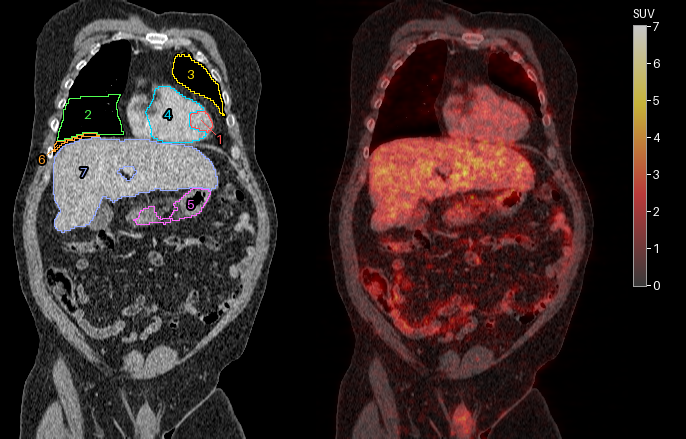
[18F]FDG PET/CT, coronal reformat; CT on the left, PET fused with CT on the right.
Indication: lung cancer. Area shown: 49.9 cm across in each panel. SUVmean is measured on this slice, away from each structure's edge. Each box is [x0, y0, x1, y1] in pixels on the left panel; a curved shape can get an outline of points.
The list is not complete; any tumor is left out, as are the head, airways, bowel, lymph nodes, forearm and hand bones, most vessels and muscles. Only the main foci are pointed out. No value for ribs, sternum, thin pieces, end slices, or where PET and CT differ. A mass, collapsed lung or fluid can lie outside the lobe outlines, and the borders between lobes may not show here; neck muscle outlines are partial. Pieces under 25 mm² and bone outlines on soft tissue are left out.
The plane lies in the front part of the trunk.
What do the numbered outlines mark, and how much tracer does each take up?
1: myocardium
2: right middle lobe, SUVmean about 0.5
3: left upper lobe, SUVmean about 0.6
4: right ventricle, SUVmean about 1.9
5: stomach, SUVmean about 1.8
6: right lower lobe
7: liver, SUVmean about 2.8
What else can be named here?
Gallbladder: [89, 204, 112, 230]; SUVmean about 1.5
Right upper lobe: [69, 41, 129, 97]; SUVmean about 0.5
Right atrium: [124, 96, 150, 136]; SUVmean about 1.4
Portal and splenic vein: [122, 167, 133, 173]
Sternum: [146, 34, 166, 46]
Right ribs: [92, 43, 98, 53] and [77, 62, 85, 68] and [65, 81, 72, 87] and [59, 99, 64, 108] and [51, 120, 58, 132] and [48, 146, 51, 157]
Left ribs: [197, 53, 206, 61] and [211, 69, 219, 80] and [222, 92, 227, 102] and [226, 116, 234, 127]